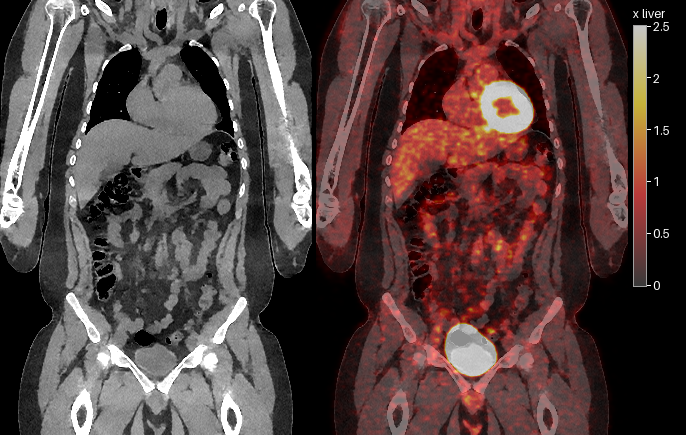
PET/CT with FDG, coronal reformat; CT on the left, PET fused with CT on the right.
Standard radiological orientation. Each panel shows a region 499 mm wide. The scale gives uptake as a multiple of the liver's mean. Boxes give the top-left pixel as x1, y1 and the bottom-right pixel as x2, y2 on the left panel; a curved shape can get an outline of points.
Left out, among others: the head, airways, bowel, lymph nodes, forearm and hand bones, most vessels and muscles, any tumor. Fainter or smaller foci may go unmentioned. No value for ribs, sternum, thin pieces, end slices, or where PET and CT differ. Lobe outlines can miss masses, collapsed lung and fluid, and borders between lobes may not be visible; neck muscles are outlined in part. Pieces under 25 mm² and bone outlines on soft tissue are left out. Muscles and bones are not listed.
The plane lies in the front part of the trunk.
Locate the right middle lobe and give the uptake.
At x1=86 y1=85 x2=132 y2=130; mean uptake 0.2 times the liver's.
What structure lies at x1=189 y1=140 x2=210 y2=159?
Stomach, mean uptake 0.7 times the liver's.
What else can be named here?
Myocardium: outline 179,84 195,85 210,97 215,106 215,121 210,129 203,134 185,133 177,130 169,119 169,95 171,94 171,89; above 2.5 times the liver's mean, the top of the scale
Main pulmonary artery: x1=160 y1=65 x2=179 y2=88; mean uptake 0.9 times the liver's
Left upper lobe: outline 186,44 200,46 214,61 225,87 233,133 223,128 217,128 217,124 222,120 221,110 203,89 199,80 196,79 196,76 182,58 180,50; mean uptake 0.2 times the liver's
Aorta: x1=149 y1=50 x2=165 y2=73 and x1=152 y1=80 x2=163 y2=95 and x1=157 y1=232 x2=165 y2=251
Left ventricle: x1=177 y1=90 x2=210 y2=130; above 2.5 times the liver's mean, the top of the scale
Left external iliac or femoral vein: x1=185 y1=335 x2=195 y2=349; mean uptake 0.4 times the liver's
Left external iliac artery: x1=190 y1=330 x2=196 y2=338
Liver: x1=74 y1=117 x2=192 y2=208; mean uptake on this slice 1.0 times the whole liver's mean
Right atrium: x1=127 y1=81 x2=156 y2=123; mean uptake 0.8 times the liver's
Right external iliac or femoral vein: x1=117 y1=331 x2=126 y2=346; mean uptake 0.9 times the liver's
Urinary bladder: x1=135 y1=345 x2=176 y2=375; peak above 2.5 times the liver's mean, the top of the scale
Left thyroid lobe: x1=166 y1=14 x2=172 y2=26 and x1=169 y1=0 x2=171 y2=9
Right ventricle: x1=148 y1=100 x2=176 y2=131; mean uptake 1.1 times the liver's
Pancreas: x1=143 y1=161 x2=181 y2=198; mean uptake 0.6 times the liver's
Right upper lobe: x1=95 y1=46 x2=140 y2=94; mean uptake 0.2 times the liver's
Right external iliac artery: x1=116 y1=324 x2=121 y2=333
Right thyroid lobe: x1=151 y1=1 x2=153 y2=8
Gallbladder: x1=99 y1=161 x2=121 y2=180; mean uptake 0.4 times the liver's
On PET there is increased uptake at x1=129 y1=324 x2=179 y2=375, in or next to the urinary bladder (peak above 2.5 times the liver's mean, the top of the scale). The bladder's uptake reaches beyond its CT outline.